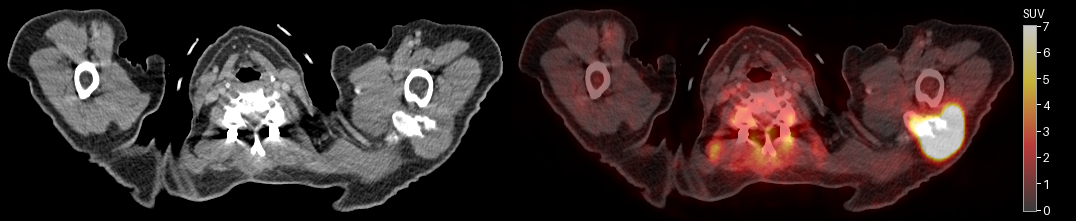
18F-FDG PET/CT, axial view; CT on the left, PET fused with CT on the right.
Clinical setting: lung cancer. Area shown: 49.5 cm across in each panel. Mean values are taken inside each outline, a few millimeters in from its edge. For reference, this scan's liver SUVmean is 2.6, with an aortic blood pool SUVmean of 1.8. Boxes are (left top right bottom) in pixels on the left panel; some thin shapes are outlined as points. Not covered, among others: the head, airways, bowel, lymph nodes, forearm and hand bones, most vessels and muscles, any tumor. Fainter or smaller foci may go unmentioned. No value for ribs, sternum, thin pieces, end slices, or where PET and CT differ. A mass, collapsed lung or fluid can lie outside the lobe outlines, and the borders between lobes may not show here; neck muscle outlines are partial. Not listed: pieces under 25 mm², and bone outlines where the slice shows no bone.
Level of the middle cervical spine.
[{"structure": "left deep back muscles (part)", "location": "(267 142 286 163)"}, {"structure": "right deep back muscles (part)", "location": "(216 147 238 164)"}, {"structure": "left clavicle", "location": "(387 133 396 142)"}, {"structure": "left humerus", "location": "(404 69 432 108)", "uptake": "SUVmean about 1.2"}, {"structure": "right humerus", "location": "(75 62 98 99)", "uptake": "SUVmean about 1.1"}, {"structure": "left scapula", "location": "(393 111 437 138)"}, {"structure": "cervical vertebrae (parts of two levels)", "location": "(223 90 280 126) and (276 108 283 124) and (250 134 265 155)", "uptake": "SUVmean about 2.2"}]
Increased uptake in the left arm or shoulder covers (399 103 453 161) (peak over SUV 7, where the scale ends). There is a focus of increased uptake at the edge of the left deep back muscles (peak SUV 4.5 in this picture), at (272 133 281 150). There is a focus of increased uptake in the middle of the neck, far right of the midline (peak SUV 4.3 in this picture), at (200 144 207 158). Focal uptake in the middle of the neck, near the midline, next to the spine, at (257 128 261 135): peak SUV 3.9 in this picture. A focus of increased uptake lies in the middle of the neck, near the midline, next to the spine, at (240 136 251 160); peak SUV 3.9 in this picture. At the edge of a vertebra, degenerative change or muscle can take up FDG; infection, inflammation or a tumor can look the same.